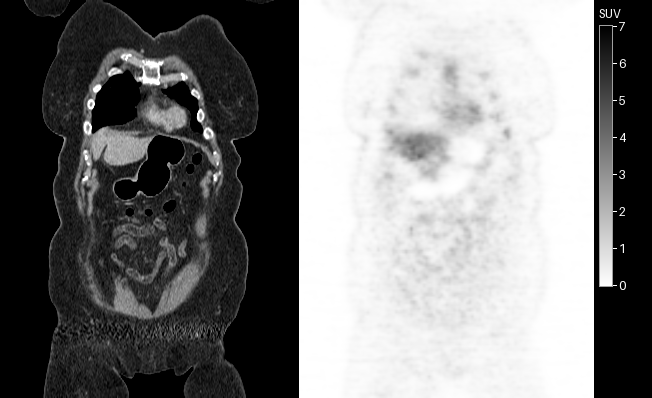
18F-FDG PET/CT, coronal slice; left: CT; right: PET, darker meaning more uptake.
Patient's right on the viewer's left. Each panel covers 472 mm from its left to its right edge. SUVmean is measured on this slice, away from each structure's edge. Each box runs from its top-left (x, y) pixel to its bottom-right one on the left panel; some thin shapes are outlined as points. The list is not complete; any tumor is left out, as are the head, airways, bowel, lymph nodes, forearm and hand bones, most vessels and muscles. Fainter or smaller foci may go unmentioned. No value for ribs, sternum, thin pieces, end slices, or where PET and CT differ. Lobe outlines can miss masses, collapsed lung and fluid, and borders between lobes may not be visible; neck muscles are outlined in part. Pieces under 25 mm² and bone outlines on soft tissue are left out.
The plane lies in the front part of the trunk.
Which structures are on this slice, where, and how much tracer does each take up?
| Structure | Location | Uptake |
|---|---|---|
| liver | (90, 128) to (152, 166) | SUVmean about 3.0 |
| right middle lobe | (92, 83) to (138, 129) | SUVmean about 0.5 |
| left upper lobe | outline (179, 83) (185, 84) (189, 95) (197, 101) (195, 119) (201, 126) (201, 130) (192, 129) (192, 115) (188, 107) (175, 97) (167, 95) (166, 91) (163, 91) | - |
| right upper lobe | (109, 71) to (138, 85) | - |
| stomach | (112, 135) to (185, 200) | SUVmean about 0.2 |
| myocardium | (169, 105) to (185, 127) | - |
| right ventricle | (146, 101) to (171, 130) | - |
| sternum | (142, 62) to (159, 83) | - |
| right ribs | (121, 54) to (124, 57) and (109, 68) to (120, 76) and (93, 84) to (100, 91) and (88, 99) to (93, 108) and (83, 122) to (91, 134) and (83, 150) to (85, 153) | - |
| left ribs | (181, 73) to (187, 80) and (191, 90) to (199, 97) and (197, 109) to (204, 121) and (203, 128) to (212, 138) | - |